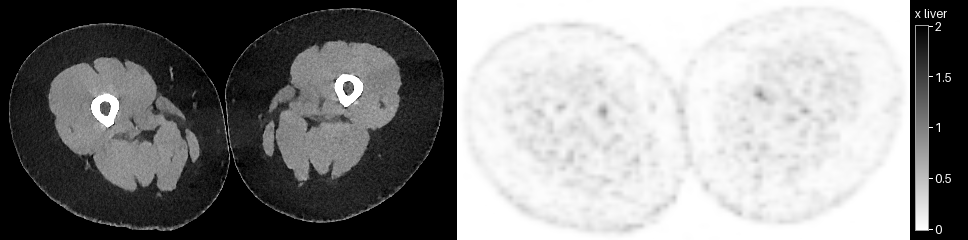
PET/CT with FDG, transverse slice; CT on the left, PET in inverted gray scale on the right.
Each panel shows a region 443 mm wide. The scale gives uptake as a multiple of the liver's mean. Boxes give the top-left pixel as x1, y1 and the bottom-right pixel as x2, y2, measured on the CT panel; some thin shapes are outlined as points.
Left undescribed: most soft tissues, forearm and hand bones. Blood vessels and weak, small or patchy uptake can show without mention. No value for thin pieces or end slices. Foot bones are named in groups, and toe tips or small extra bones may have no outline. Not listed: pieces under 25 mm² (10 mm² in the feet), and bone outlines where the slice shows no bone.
The slice passes through the thighs.
[{"structure": "left femur", "location": "x1=334 y1=73 x2=363 y2=105", "uptake": "mean uptake 0.2 times the liver's"}, {"structure": "right femur", "location": "x1=90 y1=93 x2=118 y2=127", "uptake": "mean uptake 0.2 times the liver's"}]